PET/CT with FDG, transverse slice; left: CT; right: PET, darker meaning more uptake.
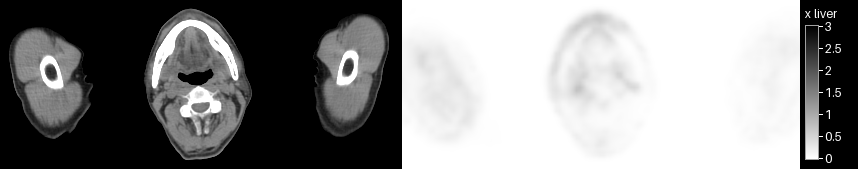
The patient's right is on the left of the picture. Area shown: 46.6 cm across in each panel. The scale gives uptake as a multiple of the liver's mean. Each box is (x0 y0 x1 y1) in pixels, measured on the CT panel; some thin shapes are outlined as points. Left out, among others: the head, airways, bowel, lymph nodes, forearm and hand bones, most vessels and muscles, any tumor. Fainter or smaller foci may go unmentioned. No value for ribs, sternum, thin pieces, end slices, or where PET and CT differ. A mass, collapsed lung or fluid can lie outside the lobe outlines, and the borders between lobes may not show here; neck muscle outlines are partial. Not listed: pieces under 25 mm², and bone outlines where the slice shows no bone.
Level of the upper cervical spine.
Left humerus, (337 50 357 84), mean uptake 0.1 times the liver's. The right humerus is at (40 56 62 88), mean uptake 0.3 times the liver's. Cervical vertebrae (parts of two levels): (180 87 220 115) and (186 113 200 133).